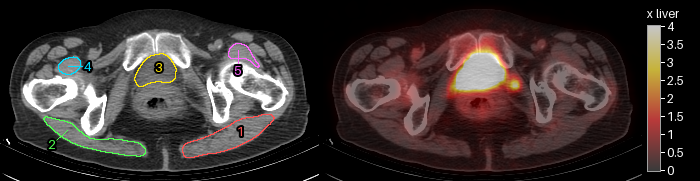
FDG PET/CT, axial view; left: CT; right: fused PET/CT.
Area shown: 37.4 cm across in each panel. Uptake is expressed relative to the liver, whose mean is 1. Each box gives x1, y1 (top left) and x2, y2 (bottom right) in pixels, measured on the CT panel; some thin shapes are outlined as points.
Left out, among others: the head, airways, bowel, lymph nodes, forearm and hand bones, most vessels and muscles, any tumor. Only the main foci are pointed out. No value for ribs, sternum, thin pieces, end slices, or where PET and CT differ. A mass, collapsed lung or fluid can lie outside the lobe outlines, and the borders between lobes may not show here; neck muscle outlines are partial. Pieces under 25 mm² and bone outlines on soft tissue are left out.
Pelvic level.
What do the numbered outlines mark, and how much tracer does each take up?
1: left gluteus maximus, about 0.3 x liver
2: right gluteus maximus, about 0.3 x liver
3: bladder, peak above the display maximum of 4 x liver
4: right iliopsoas muscle, about 0.4 x liver
5: left iliopsoas muscle, about 0.3 x liver
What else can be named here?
Left femoral artery: x1=215 y1=39 x2=222 y2=48
Left femoral vein: x1=208 y1=44 x2=215 y2=49
Left acetabulum and ischium: x1=206 y1=77 x2=232 y2=123; about 0.2 x liver
Left pubis: x1=155 y1=33 x2=189 y2=68; about 0.9 x liver
Right pubis: x1=123 y1=33 x2=153 y2=70; about 0.8 x liver
Right ischium: x1=81 y1=94 x2=106 y2=134; about 0.3 x liver
Left femur: x1=219 y1=60 x2=287 y2=110; about 0.2 x liver
Right femur: x1=23 y1=76 x2=89 y2=111; about 0.3 x liver
On PET there is increased uptake at x1=127 y1=47 x2=196 y2=92, in or next to the bladder (peak above the display maximum of 4 x liver).